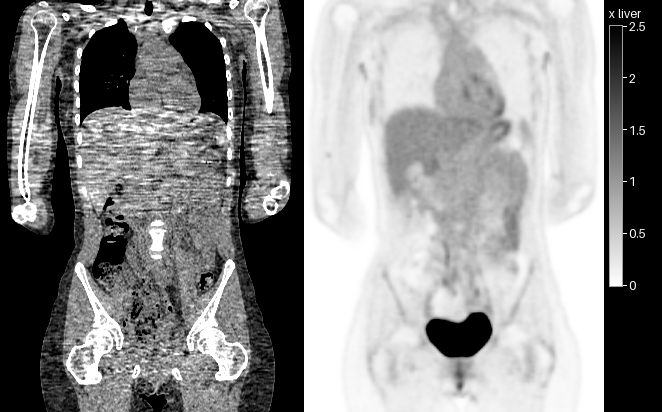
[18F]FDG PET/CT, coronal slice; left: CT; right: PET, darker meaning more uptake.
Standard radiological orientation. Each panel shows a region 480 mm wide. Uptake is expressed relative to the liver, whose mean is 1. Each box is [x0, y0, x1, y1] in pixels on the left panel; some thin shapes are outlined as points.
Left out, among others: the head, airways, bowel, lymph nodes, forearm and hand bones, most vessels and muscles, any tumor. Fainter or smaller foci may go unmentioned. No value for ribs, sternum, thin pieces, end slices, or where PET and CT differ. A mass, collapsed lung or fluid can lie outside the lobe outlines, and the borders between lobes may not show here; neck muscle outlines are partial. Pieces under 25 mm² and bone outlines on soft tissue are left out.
The plane lies in the middle of the trunk.
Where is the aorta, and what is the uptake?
At [141, 41, 165, 87] and [161, 186, 166, 209] and [158, 164, 167, 178]; mean uptake 0.8 times the liver's.
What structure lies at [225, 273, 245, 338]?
Left gluteus medius, mean uptake 0.2 times the liver's.
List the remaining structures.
Left scapula: [229, 0, 237, 8]
Left ilium and acetabulum: outline 227,260 233,262 233,269 224,283 213,314 216,329 204,329 197,333 193,337 193,349 189,349 186,344 186,337 192,325 199,319 219,288; mean uptake 0.5 times the liver's
Left clavicle: [162, 19, 171, 33] and [210, 0, 221, 2]
Right clavicle: [81, 4, 94, 12]
Left gluteus maximus: [230, 391, 236, 404]
Left femur: [197, 328, 246, 380]; mean uptake 0.3 times the liver's
Right upper lobe: [81, 21, 135, 69]; mean uptake 0.2 times the liver's
Right gluteus minimus: outline 80,284 88,298 91,316 88,327 81,334 78,342 74,344 80,329 82,316; mean uptake 0.3 times the liver's
Left iliac vein: [150, 260, 163, 269] and [182, 311, 187, 322]
Pulmonary artery: [161, 48, 177, 68]; mean uptake 0.8 times the liver's
Left common iliac artery: [164, 257, 170, 266]
Spleen: [215, 123, 226, 150]; mean uptake 0.7 times the liver's
Right lower lobe: [79, 100, 120, 122]; mean uptake 0.3 times the liver's
Left gluteus minimus: outline 225,287 224,320 232,331 234,339 229,339 217,320 219,299; mean uptake 0.3 times the liver's
Right atrium: [128, 72, 160, 112]; mean uptake 0.8 times the liver's
Right femur: [66, 328, 112, 385]; mean uptake 0.3 times the liver's
Urinary bladder: [157, 342, 174, 346] and [135, 343, 152, 349]; peak over 2.5 x liver, where the scale ends
Left iliopsoas: outline 175,246 177,246 184,258 197,296 201,296 209,290 222,271 218,288 193,322 187,319 183,310 175,264; mean uptake 0.3 times the liver's
Pancreas: [172, 147, 187, 168] and [130, 180, 141, 191]; mean uptake 0.8 times the liver's
Right scapula: [39, 1, 47, 9] and [62, 13, 68, 20]
Right gluteus medius: [64, 276, 80, 346]; mean uptake 0.2 times the liver's
Right iliac artery: [143, 264, 151, 273] and [123, 301, 127, 305]
Right middle lobe: [79, 66, 133, 110]; mean uptake 0.2 times the liver's
Left ribs: [182, 16, 195, 21] and [205, 22, 210, 30] and [220, 38, 224, 46] and [224, 54, 228, 64] and [225, 72, 229, 80] and [227, 89, 231, 99] and [227, 108, 231, 118] and [227, 126, 231, 138] and [227, 150, 231, 159] and [227, 179, 229, 185]
Vertebrae (parts of three levels): [152, 220, 162, 225] and [150, 230, 163, 250] and [152, 255, 160, 259]
Stomach: [175, 114, 214, 153]; mean uptake 0.9 times the liver's
Left humerus: [244, 0, 272, 113] and [270, 180, 288, 198]; mean uptake 0.2 times the liver's
Myocardium: outline 174,75 188,79 198,89 200,105 190,118 172,118 164,110 164,95 169,107 175,113 189,113 197,105 194,89 184,81 172,78; mean uptake 0.9 times the liver's
Left ventricle: [161, 78, 196, 113]; mean uptake 1.0 times the liver's
Right humerus: outline 37,10 48,10 55,16 56,22 48,38 42,59 31,123 26,161 26,181 29,201 34,205 35,212 33,215 26,216 21,210 24,198 18,187 18,152 35,49 35,35 31,27 31,19; mean uptake 0.2 times the liver's
Right ilium and acetabulum: outline 77,262 83,265 86,281 97,301 110,319 118,324 123,340 123,344 119,349 115,346 115,339 111,333 110,336 104,330 95,330 93,326 95,314 86,289 74,270; mean uptake 0.5 times the liver's
Right inferior pubic (ischiopubic) ramus: [131, 365, 140, 377]
Left lower lobe: [200, 79, 227, 124]; mean uptake 0.2 times the liver's
Left upper lobe: [169, 23, 225, 94]; mean uptake 0.2 times the liver's
Right ribs: [105, 21, 116, 27] and [89, 29, 94, 37] and [77, 48, 81, 58] and [75, 66, 79, 74] and [74, 81, 78, 91] and [76, 98, 79, 106] and [75, 114, 79, 124] and [77, 133, 81, 144] and [77, 155, 80, 166] and [82, 188, 85, 194]
Right ventricle: [145, 106, 171, 124]; mean uptake 1.0 times the liver's
Right iliopsoas: [89, 277, 124, 320]; mean uptake 0.3 times the liver's
Liver: [82, 110, 179, 215]; mean uptake on this slice 1.0 times the whole liver's mean
Right iliac vein: [142, 254, 147, 263] and [121, 306, 125, 316]
Left inferior pubic (ischiopubic) ramus: [170, 367, 181, 380]
On PET there is increased uptake at [122, 312, 187, 357], in or next to the urinary bladder (peak over 2.5 x liver, where the scale ends). The bladder's area of uptake on PET is larger than its outline on the CT.